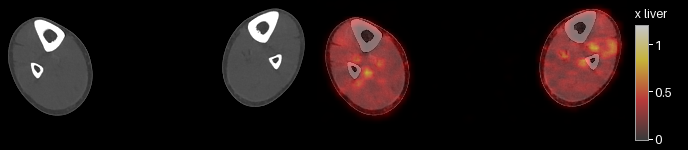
PET/CT with FDG, axial slice (bone window); left: CT; right: fused PET/CT.
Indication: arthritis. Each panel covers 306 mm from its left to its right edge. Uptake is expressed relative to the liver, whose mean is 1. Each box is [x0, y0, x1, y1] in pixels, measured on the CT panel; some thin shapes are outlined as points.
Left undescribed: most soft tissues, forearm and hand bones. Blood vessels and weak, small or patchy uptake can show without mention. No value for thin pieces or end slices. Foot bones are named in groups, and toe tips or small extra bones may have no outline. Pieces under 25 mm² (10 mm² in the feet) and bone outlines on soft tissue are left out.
The slice passes through the lower legs.
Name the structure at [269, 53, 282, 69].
Left fibula.
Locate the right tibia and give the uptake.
At [34, 18, 64, 52]; about 0.1 x liver.
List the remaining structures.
Right fibula: [31, 62, 42, 78]
Left tibia: [248, 10, 279, 43]; about 0.1 x liver